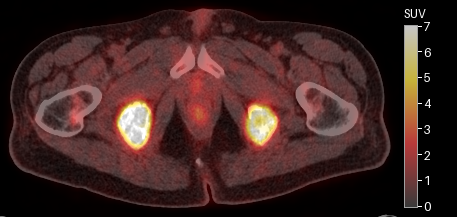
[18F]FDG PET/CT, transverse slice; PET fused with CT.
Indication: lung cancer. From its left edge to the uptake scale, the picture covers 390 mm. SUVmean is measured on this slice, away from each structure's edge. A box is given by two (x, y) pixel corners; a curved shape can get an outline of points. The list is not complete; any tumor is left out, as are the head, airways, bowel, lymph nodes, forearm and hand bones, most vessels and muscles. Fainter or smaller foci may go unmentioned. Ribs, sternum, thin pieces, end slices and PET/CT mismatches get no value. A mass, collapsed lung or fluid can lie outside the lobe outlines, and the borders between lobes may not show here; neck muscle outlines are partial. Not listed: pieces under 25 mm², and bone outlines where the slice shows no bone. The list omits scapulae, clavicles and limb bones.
Pelvis.
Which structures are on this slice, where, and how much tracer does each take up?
[{"structure": "left gluteus maximus", "location": "(223, 138)-(344, 185)", "uptake": "mean SUV 0.8"}, {"structure": "right gluteus maximus", "location": "(54, 139)-(184, 188)", "uptake": "mean SUV 0.8"}, {"structure": "left iliopsoas muscle", "location": "(292, 56)-(318, 78)", "uptake": "mean SUV 0.9"}, {"structure": "right iliopsoas muscle", "location": "(77, 56)-(105, 80)", "uptake": "mean SUV 1.0"}, {"structure": "left pelvic bone", "location": "(248, 105)-(278, 144) and (198, 45)-(224, 80)", "uptake": "mean SUV 1.7 outside the focus"}, {"structure": "right pelvic bone", "location": "(118, 102)-(150, 148) and (171, 47)-(193, 78)", "uptake": "mean SUV 1.6 outside the focus"}]
Focal uptake in the right pelvic bone, at (117, 101)-(150, 147): peak above the display maximum of SUV 7. There is a focus of increased uptake at the edge of the left pelvic bone (peak above the display maximum of SUV 7), at (246, 105)-(276, 144).